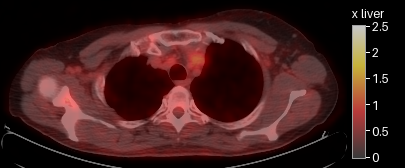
FDG PET/CT, axial view; PET fused with CT.
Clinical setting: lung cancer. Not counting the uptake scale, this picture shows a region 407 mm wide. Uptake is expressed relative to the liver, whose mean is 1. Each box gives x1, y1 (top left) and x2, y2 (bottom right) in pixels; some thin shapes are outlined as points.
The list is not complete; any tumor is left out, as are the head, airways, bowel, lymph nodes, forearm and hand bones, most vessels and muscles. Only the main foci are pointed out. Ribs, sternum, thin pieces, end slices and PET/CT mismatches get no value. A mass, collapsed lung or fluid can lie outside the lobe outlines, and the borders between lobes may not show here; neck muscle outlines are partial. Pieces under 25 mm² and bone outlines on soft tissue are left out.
The slice passes through the chest.
Anatomy and uptake:
- Left upper lobe: x1=191 y1=42 x2=262 y2=120; mean uptake 0.2 times the liver's
- Right upper lobe: x1=106 y1=57 x2=172 y2=119; mean uptake 0.3 times the liver's
- Left deep back muscles: x1=182 y1=123 x2=207 y2=140; mean uptake 0.4 times the liver's
- Right deep back muscles: x1=149 y1=123 x2=174 y2=140; mean uptake 0.4 times the liver's
- Right clavicle: x1=145 y1=42 x2=160 y2=55
- Right humerus: x1=38 y1=77 x2=62 y2=100
- Left scapula: outline 301,89 305,92 292,101 278,122 277,136 274,139 270,139 264,133 241,135 244,130 257,131 270,125 285,110 290,93
- Right scapula: outline 63,86 85,113 111,126 82,118 74,124 76,139 72,139 61,122 64,109 52,102; mean uptake 0.7 times the liver's
- Sternum: x1=152 y1=29 x2=200 y2=46
- Vertebrae (parts of two levels): x1=169 y1=86 x2=187 y2=97 and outline 186,97 189,110 204,123 188,121 179,129 169,121 154,123 167,110 170,98 182,101
- Right ribs: x1=126 y1=43 x2=138 y2=56 and x1=96 y1=78 x2=104 y2=102 and x1=160 y1=100 x2=165 y2=111 and x1=120 y1=121 x2=143 y2=127
- Left ribs: x1=243 y1=42 x2=258 y2=60 and x1=190 y1=101 x2=207 y2=119 and outline 261,102 263,102 261,109 249,123 232,129 219,125 220,123 226,124 241,120 249,115